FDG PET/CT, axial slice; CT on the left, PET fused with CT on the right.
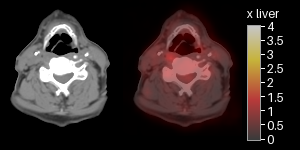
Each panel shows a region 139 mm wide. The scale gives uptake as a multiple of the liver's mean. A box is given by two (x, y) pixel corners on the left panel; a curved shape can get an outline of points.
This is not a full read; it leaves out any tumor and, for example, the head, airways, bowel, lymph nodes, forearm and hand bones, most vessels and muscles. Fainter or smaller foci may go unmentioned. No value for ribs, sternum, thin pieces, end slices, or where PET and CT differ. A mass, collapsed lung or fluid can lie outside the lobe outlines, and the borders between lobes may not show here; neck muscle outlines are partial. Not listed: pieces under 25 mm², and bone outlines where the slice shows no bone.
Level of the middle cervical spine.
On this slice:
Cervical vertebrae (parts of two levels): (53, 57)-(66, 65) and (39, 60)-(87, 88) and (56, 89)-(68, 95)